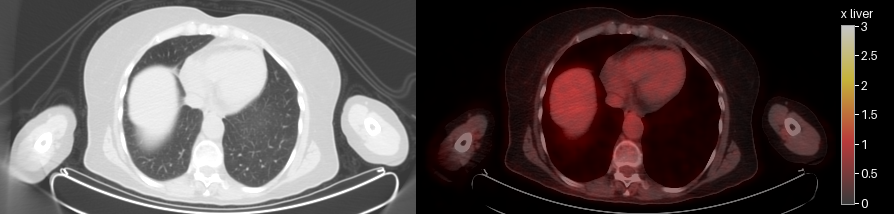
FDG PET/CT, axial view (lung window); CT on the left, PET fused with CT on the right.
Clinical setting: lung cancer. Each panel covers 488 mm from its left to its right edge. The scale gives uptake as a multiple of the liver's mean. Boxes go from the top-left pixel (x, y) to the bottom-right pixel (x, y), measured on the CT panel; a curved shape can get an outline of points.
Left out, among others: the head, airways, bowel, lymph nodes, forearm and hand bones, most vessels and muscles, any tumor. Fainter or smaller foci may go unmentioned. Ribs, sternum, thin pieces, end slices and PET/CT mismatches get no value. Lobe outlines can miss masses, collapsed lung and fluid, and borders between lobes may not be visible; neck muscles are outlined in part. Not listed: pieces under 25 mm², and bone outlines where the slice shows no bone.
Level of the lung bases and upper abdomen.
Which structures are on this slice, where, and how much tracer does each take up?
The liver is at (129, 68) to (173, 134), mean uptake on this slice 0.9 times the whole liver's mean. The left lower lobe is at (222, 87) to (299, 186), mean uptake 0.2 times the liver's. Right lower lobe, (122, 76) to (203, 180), mean uptake 0.3 times the liver's. Right middle lobe, (128, 35) to (213, 78), mean uptake 0.2 times the liver's. Left upper lobe: (261, 50) to (295, 91). The myocardium is at outline (245, 51) (255, 51) (261, 55) (266, 68) (265, 79) (252, 99) (232, 108) (220, 98) (218, 83). The right atrium is at (182, 65) to (207, 93), mean uptake 0.6 times the liver's. The left ventricle is at (229, 55) to (260, 96), mean uptake 0.7 times the liver's. The right ventricle is at (196, 49) to (244, 82), mean uptake 0.7 times the liver's. The aorta is at (202, 115) to (223, 137), mean uptake 0.8 times the liver's. Inferior vena cava: (186, 94) to (203, 107). Left deep back muscles: (210, 184) to (240, 198). Right deep back muscles, (171, 182) to (202, 195), mean uptake 0.4 times the liver's. Left humerus at (365, 118) to (379, 135). Right humerus (34, 133) to (51, 152): mean uptake 0.2 times the liver's. The sternum is at (200, 25) to (221, 32). Vertebrae (parts of two levels) at (193, 141) to (221, 175) and (195, 175) to (227, 188). Right ribs at (125, 63) to (132, 76) and (120, 86) to (124, 97) and (118, 107) to (121, 119) and (120, 133) to (126, 152) and (140, 175) to (160, 186). Left ribs at (269, 51) to (285, 67) and (294, 81) to (301, 91) and (298, 97) to (303, 110) and (298, 119) to (301, 132) and (286, 150) to (295, 168) and (242, 187) to (263, 191).